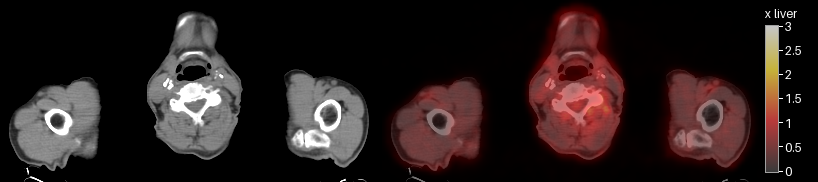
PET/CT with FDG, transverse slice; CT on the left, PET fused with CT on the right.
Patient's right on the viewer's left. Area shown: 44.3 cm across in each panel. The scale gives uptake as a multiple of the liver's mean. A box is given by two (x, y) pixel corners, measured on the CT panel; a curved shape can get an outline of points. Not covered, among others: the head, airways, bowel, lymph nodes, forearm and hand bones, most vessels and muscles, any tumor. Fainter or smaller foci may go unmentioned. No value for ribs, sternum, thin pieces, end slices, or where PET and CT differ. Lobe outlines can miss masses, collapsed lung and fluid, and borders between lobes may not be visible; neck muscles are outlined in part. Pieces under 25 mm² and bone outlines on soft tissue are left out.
Level of the middle cervical spine.
Anatomy and uptake:
- Left clavicle: (296, 132)-(304, 144)
- Left humerus: (315, 99)-(340, 131); mean uptake 0.1 times the liver's
- Right humerus: (45, 108)-(71, 134); mean uptake 0.2 times the liver's
- Left scapula: (304, 129)-(328, 146)
- Cervical vertebrae (parts of two levels): (184, 83)-(194, 89) and (170, 85)-(219, 124)